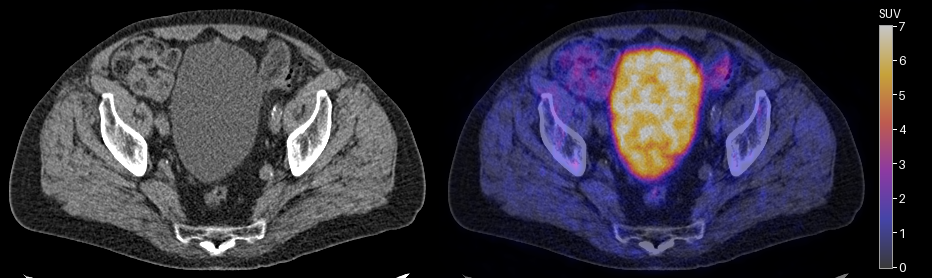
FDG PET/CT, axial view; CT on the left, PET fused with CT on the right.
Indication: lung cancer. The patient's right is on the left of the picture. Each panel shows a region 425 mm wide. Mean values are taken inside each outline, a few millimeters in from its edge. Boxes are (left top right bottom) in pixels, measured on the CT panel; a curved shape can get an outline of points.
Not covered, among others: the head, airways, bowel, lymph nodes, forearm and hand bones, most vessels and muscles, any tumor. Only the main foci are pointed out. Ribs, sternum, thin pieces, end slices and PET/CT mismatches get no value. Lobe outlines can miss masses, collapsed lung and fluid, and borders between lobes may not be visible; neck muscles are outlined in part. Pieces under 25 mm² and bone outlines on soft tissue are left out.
The slice passes through the pelvis.
Bladder, (172 46 259 177), peak above the display maximum of SUV 7. Left external iliac artery at (271 103 282 118). Right external iliac artery at (155 114 163 125). Left external iliac vein: (269 119 280 133). The right iliac vein is at (158 120 168 134). The left gluteus maximus is at (266 182 387 245), mean SUV 0.6. Right gluteus maximus, outline 47,175 97,183 137,200 153,209 167,223 176,245 171,250 164,250 139,231 69,210 47,193 44,188, mean SUV 0.8. The left gluteus medius is at (312 99 393 185), mean SUV 0.8. The right gluteus medius is at (43 103 105 179) and (112 179 122 184), mean SUV 0.8. The left gluteus minimus is at outline 345,94 356,97 350,136 325,164 317,167 315,163 334,136 338,99, mean SUV 0.8. Right gluteus minimus outline 77,97 90,103 94,133 120,168 101,161 81,141 75,125 74,100: mean SUV 0.9. Left iliopsoas muscle (283 71 337 128): mean SUV 0.9. Right iliopsoas muscle outline 95,79 116,83 145,106 150,114 147,131 141,133 127,124 114,97 92,87: mean SUV 1.4. The left iliac bone is at (288 89 331 174), mean SUV 1.2. The right iliac bone is at (100 94 147 174), mean SUV 1.4. Sacrum, (175 219 265 255), mean SUV 0.6.